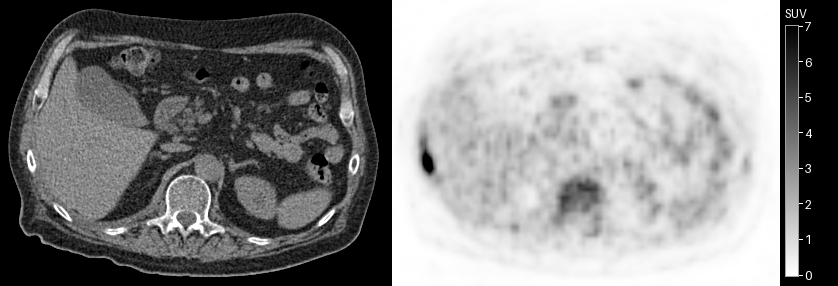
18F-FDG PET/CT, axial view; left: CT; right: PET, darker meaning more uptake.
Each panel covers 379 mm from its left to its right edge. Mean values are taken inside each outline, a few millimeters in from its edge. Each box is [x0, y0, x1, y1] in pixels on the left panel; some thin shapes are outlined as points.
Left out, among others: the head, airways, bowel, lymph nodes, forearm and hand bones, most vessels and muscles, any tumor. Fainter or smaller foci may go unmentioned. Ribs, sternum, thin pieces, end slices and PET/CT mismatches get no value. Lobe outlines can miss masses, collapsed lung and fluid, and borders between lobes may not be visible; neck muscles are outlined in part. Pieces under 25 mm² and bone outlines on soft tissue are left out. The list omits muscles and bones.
Abdomen.
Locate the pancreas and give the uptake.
At [178, 100, 203, 131]; SUVmean 1.1.
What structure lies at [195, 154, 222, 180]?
Aorta, SUVmean 1.8.
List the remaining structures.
Left adrenal gland: [229, 160, 255, 171]
Right adrenal gland: [150, 152, 169, 159]
Portal and splenic vein: [200, 114, 209, 122]
Spleen: [278, 189, 331, 228]; SUVmean 2.0
Left kidney: [235, 175, 277, 219]; SUVmean 2.1
Liver: [35, 57, 155, 219]; SUVmean 1.7
Inferior vena cava: [161, 141, 186, 151]
Gallbladder: [76, 66, 145, 123]; SUVmean 0.9
Further areas of uptake in the abdomen or pelvis: [29, 142, 42, 174]; peak above SUV 7, the top of the scale.